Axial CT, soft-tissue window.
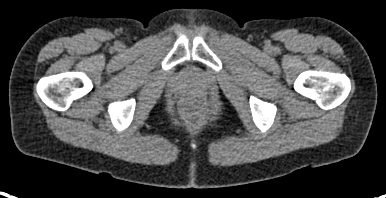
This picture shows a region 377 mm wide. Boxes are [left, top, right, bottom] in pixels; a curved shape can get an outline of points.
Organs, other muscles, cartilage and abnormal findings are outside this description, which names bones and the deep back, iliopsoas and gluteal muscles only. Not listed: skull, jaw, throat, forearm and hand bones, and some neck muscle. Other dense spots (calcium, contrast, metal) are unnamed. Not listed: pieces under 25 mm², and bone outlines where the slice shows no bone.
The slice passes through the pelvis.
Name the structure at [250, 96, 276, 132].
Left ischium.
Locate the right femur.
At [37, 71, 91, 110].
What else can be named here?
Right gluteus maximus: [46, 114, 175, 162]
Left femur: [294, 70, 350, 109]
Left pubic bone: [193, 34, 221, 70]
Right pubic bone: [162, 34, 189, 70]
Left iliopsoas: [283, 56, 302, 72]
Right iliopsoas: [80, 54, 104, 73]
Right ischium: [108, 99, 135, 130]
Left gluteus maximus: [211, 113, 341, 166]